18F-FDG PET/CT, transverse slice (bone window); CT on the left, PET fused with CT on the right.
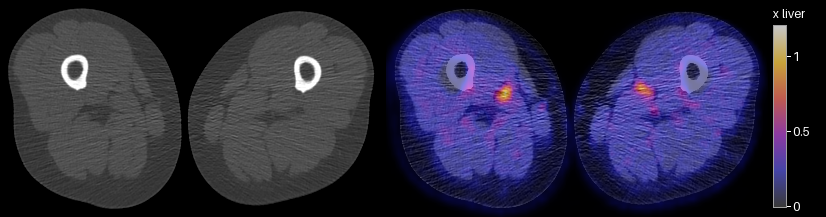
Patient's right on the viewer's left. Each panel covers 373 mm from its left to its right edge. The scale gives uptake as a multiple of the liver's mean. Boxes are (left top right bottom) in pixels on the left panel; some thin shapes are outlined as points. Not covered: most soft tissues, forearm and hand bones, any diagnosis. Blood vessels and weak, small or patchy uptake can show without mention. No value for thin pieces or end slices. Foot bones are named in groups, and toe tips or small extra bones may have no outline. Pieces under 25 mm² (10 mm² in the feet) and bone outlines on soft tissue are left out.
The slice passes through the thighs.
On this slice:
- Left femur: (293 54 321 93); mean uptake 0.1 times the liver's
- Right femur: (60 53 88 90); mean uptake 0.2 times the liver's